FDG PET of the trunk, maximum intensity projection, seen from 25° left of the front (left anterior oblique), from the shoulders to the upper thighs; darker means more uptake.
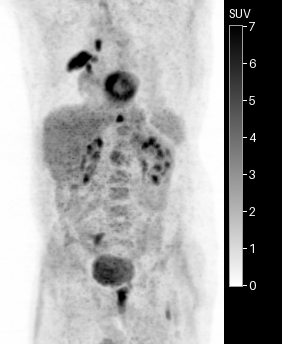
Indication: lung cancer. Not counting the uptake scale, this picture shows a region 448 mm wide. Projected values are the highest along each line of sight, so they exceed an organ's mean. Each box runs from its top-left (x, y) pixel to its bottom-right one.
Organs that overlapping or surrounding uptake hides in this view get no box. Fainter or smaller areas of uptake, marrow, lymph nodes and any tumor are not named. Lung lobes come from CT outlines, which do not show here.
Heart, (74, 68) to (137, 113), peak over SUV 7, where the scale ends. Liver (38, 104) to (125, 195): projected value about SUV 3.2. The spleen is at (143, 106) to (185, 150), projected value about SUV 2.3. Left kidney (134, 131) to (178, 192): peak over SUV 7, where the scale ends. Right kidney (69, 131) to (106, 195): peak over SUV 7, where the scale ends. Urinary bladder (91, 256) to (133, 288): peak SUV 6.6 in this picture.
A focus of increased uptake lies in the right lung field, in or next to the right lower lobe, at (66, 50) to (93, 75); peak over SUV 7, where the scale ends. A focus of increased uptake lies over the spine, at (115, 113) to (124, 123); peak over SUV 7, where the scale ends. A focus of increased uptake lies in the chest, right of the midline, at (93, 38) to (102, 51); peak over SUV 7, where the scale ends. There is a focus of increased uptake over the pulmonary artery (peak SUV 5.4 in this picture), at (90, 56) to (98, 62).
Further increased uptake at (115, 286) to (129, 309), (92, 232) to (104, 245), (109, 149) to (120, 162) and (140, 160) to (147, 171) (brightest of these: peak over SUV 7, where the scale ends) lies outside the named organs, though on this projection it may overlap them. There is also increased uptake at (136, 137) to (145, 146) on this projection (peak SUV 4.8 in this picture).